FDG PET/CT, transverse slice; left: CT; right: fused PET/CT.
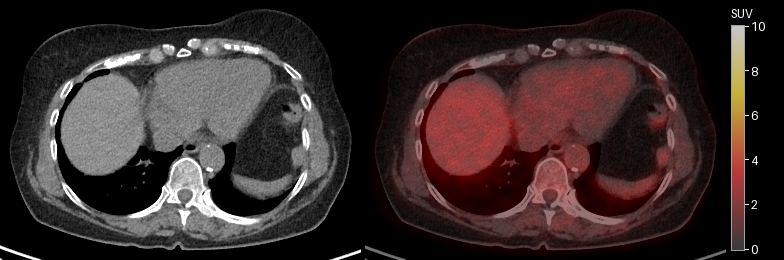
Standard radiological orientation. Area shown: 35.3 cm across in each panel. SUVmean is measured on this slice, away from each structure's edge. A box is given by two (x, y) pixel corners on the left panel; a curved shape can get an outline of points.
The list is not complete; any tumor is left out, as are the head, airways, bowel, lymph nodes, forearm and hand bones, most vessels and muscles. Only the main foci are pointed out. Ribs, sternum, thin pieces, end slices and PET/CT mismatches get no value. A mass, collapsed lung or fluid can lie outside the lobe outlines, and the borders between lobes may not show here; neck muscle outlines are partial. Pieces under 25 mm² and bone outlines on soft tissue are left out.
Level of the lung bases and upper abdomen.
Liver at (61, 74)-(143, 173). Left lower lobe at outline (232, 143) (236, 151) (231, 182) (238, 191) (265, 200) (274, 199) (289, 189) (269, 210) (252, 215) (233, 215) (213, 199) (209, 182) (226, 162) (224, 148). Right lower lobe: (56, 140)-(182, 215) and (55, 85)-(79, 138). Right middle lobe: (89, 69)-(108, 78). Spleen: (235, 175)-(288, 194). Myocardium, outline (242, 60) (264, 63) (271, 72) (271, 85) (250, 123) (236, 137) (222, 139) (198, 120) (198, 114) (218, 81), SUVmean about 1.6. Right atrium (144, 90)-(191, 136): SUVmean about 1.7. The left ventricle is at (214, 67)-(264, 126), SUVmean about 1.6. Right ventricle (157, 59)-(241, 120): SUVmean about 1.7. Aorta (200, 145)-(225, 171): SUVmean about 1.8. The inferior vena cava is at (153, 132)-(180, 151). The left deep back muscles are at (188, 212)-(231, 236), SUVmean about 1.2. Right deep back muscles, (132, 209)-(179, 231), SUVmean about 1.1. Sternum: (176, 48)-(190, 56). The vertebrae (parts of two levels) are at (168, 158)-(211, 215) and (179, 210)-(189, 223), SUVmean about 2.0. The right ribs are at (88, 61)-(110, 71) and (60, 82)-(71, 98) and (51, 111)-(57, 126) and (51, 141)-(56, 160) and (64, 185)-(89, 212) and (133, 186)-(168, 216). The left ribs are at (249, 48)-(258, 52) and (286, 65)-(301, 79) and (301, 95)-(310, 110) and (303, 131)-(308, 149) and (289, 174)-(305, 199) and outline (206, 189) (212, 204) (217, 209) (234, 217) (253, 221) (232, 222) (214, 215) (203, 199) (203, 193).